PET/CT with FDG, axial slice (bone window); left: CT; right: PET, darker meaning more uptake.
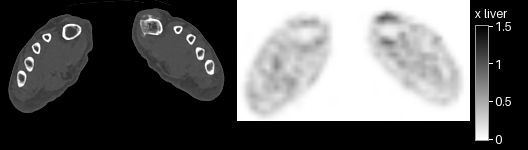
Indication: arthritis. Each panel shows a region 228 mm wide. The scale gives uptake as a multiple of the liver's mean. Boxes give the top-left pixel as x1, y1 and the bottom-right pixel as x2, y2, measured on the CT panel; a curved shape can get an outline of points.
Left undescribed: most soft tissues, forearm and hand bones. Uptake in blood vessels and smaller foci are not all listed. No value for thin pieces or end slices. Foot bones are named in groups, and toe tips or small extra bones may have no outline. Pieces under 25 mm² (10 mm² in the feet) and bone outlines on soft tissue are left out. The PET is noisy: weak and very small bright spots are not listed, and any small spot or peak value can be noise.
The slice passes through the ankles or feet.
Anatomy and uptake:
Left metatarsals: x1=139 y1=13 x2=162 y2=37 and outline 187,33 195,36 196,44 204,48 205,55 212,59 215,64 213,75 206,72 202,62 196,57 196,51 185,37 and x1=173 y1=25 x2=182 y2=34; about 0.2 x liver
Right metatarsals: outline 44,33 50,33 52,37 47,43 44,41 41,44 40,52 33,62 33,69 27,74 26,83 19,87 16,83 18,71 24,66 25,58 30,55 31,45 40,42 and x1=61 y1=22 x2=81 y2=40; about 0.2 x liver